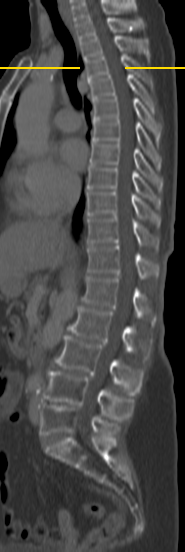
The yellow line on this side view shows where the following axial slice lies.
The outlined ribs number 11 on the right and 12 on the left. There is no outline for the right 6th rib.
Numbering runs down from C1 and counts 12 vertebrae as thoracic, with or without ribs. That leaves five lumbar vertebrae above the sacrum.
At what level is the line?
The slice is at T4.
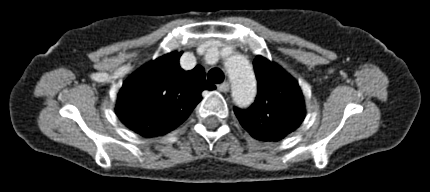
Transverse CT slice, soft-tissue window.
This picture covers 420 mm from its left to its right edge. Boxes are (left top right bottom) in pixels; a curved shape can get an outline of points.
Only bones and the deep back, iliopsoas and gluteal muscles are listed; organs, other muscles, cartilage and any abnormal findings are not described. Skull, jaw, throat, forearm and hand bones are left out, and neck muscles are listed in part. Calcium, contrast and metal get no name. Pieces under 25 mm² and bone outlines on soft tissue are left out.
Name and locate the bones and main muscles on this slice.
On this slice:
T4 vertebra: (199 91 227 118) and outline 196,125 213,133 218,131 219,128 226,128 227,126 229,130 220,135 212,143 210,149 207,139 194,129
Left 1st rib: (256 38 270 59)
Left 2nd rib: (299 80 310 96)
Left 3rd rib: (304 114 313 129)
Left 4th rib: (280 137 298 147)
Right 1st rib: (153 41 169 59)
Right 2nd rib: (110 82 121 101)
Right 3rd rib: (106 109 115 124)
Right 4th rib: (117 130 139 142)
Sternum: (183 22 240 38)
Left scapula: outline 349,103 362,108 348,116 328,141 323,166 318,166 307,150 290,156 302,144 306,147 333,131
Right scapula: outline 66,104 73,105 92,130 128,143 134,151 115,142 106,143 104,148 109,164 98,163 94,142 73,119 60,114 60,109
Left deep back muscles: (216 137 242 158)
Right deep back muscles: (177 136 206 156)